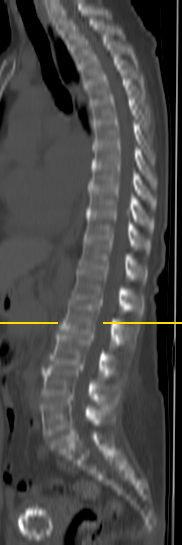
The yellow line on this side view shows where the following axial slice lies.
Level: L2.
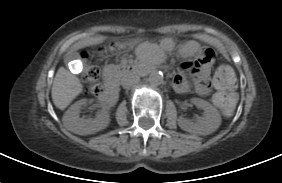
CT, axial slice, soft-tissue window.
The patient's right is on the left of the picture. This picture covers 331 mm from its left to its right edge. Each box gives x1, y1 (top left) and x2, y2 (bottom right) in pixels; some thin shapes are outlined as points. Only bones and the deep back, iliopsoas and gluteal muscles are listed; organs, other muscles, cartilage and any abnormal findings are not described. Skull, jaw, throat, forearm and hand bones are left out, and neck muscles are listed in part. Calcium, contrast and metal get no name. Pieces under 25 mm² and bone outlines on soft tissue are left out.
On this slice:
- L2: x1=119 y1=89 x2=168 y2=142
- Left rib 9: x1=235 y1=58 x2=239 y2=62
- Left rib 11: x1=233 y1=106 x2=241 y2=121
- Right rib 10: x1=48 y1=71 x2=52 y2=81
- Right rib 11: x1=48 y1=104 x2=56 y2=120
- Left paraspinal muscles: x1=149 y1=137 x2=195 y2=158
- Right paraspinal muscles: x1=93 y1=136 x2=141 y2=157
- Left psoas muscle: x1=165 y1=102 x2=175 y2=128
- Right psoas muscle: x1=116 y1=102 x2=127 y2=125